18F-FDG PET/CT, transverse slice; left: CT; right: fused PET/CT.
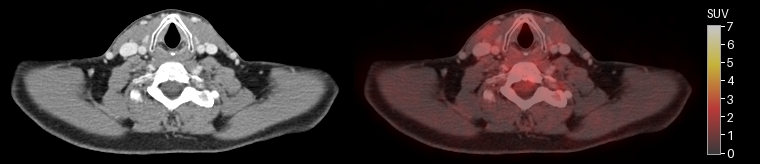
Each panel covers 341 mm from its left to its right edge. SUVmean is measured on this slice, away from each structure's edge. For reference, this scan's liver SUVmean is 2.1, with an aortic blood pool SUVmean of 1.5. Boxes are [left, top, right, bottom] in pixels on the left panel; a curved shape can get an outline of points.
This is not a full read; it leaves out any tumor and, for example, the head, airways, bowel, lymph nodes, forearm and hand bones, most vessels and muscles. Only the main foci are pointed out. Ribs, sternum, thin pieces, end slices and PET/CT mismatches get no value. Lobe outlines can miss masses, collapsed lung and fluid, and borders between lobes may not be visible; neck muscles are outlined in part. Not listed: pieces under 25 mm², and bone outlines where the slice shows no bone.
Lower neck.
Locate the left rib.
At [211, 91, 218, 98].
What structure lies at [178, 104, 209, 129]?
Left paraspinal muscles (part), mean SUV 0.8.
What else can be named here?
Right lobe of the thyroid: [142, 37, 148, 45]
Right paraspinal muscles (part): [135, 101, 164, 127]; mean SUV 0.7
Left lobe of the thyroid: [194, 37, 199, 45]
Vertebrae (parts of two levels): outline 164,64 180,64 188,75 201,79 164,80 155,85 171,101 184,90 192,93 192,98 182,101 172,110 153,97 145,83 133,81 152,75 and [185, 87, 212, 106] and [131, 91, 140, 98]; mean SUV 1.6